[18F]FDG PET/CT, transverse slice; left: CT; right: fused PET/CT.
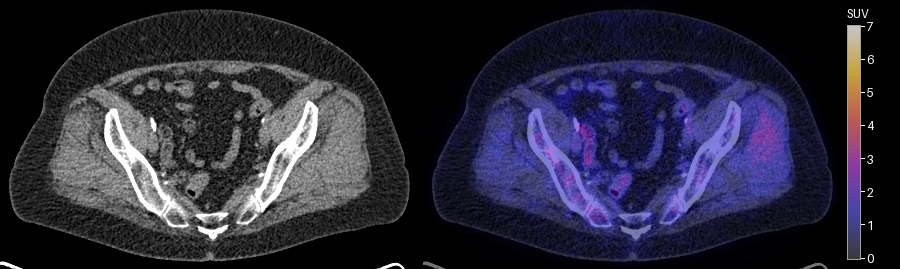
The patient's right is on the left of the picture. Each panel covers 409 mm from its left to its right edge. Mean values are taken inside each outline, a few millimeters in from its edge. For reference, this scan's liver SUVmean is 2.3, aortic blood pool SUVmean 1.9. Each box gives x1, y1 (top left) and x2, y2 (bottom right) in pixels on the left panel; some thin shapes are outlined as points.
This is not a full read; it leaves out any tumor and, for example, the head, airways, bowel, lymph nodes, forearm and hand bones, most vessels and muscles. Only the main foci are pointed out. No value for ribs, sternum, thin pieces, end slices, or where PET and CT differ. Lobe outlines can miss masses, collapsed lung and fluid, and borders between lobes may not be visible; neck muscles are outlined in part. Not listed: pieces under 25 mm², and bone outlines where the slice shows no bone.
Pelvic level.
Left external iliac artery at x1=262 y1=115 x2=268 y2=123. The right external iliac artery is at x1=149 y1=119 x2=155 y2=129. Left external iliac vein: x1=259 y1=124 x2=268 y2=144. Right iliac vein: x1=148 y1=133 x2=158 y2=152. Left gluteus maximus, outline 346,185 359,187 349,200 302,212 272,225 259,226 263,216 286,202, SUVmean 0.9. Right gluteus maximus, outline 60,185 95,193 134,212 155,216 170,229 156,231 111,212 79,205 60,191, SUVmean 0.7. The left gluteus medius is at x1=290 y1=102 x2=364 y2=192, SUVmean 1.6. The right gluteus medius is at x1=52 y1=115 x2=135 y2=201, SUVmean 1.0. Left gluteus minimus outline 328,101 336,104 329,132 318,151 303,157 316,138 320,109: SUVmean 1.2. The right gluteus minimus is at outline 88,110 98,113 102,138 121,164 119,171 92,148 85,115, SUVmean 0.9. Left iliopsoas x1=268 y1=82 x2=321 y2=140: SUVmean 1.0. Right iliopsoas, x1=99 y1=92 x2=148 y2=149, SUVmean 1.0. Left ilium, outline 308,101 316,107 315,137 293,162 278,195 262,211 254,193 262,184 274,150 299,124, SUVmean 1.5. Right ilium outline 111,109 118,113 125,137 144,156 162,191 168,195 162,214 156,214 143,205 122,162 106,144 106,113: SUVmean 1.7. The sacrum is at x1=196 y1=212 x2=227 y2=238 and x1=163 y1=198 x2=188 y2=226 and x1=237 y1=195 x2=259 y2=225, SUVmean 1.3.